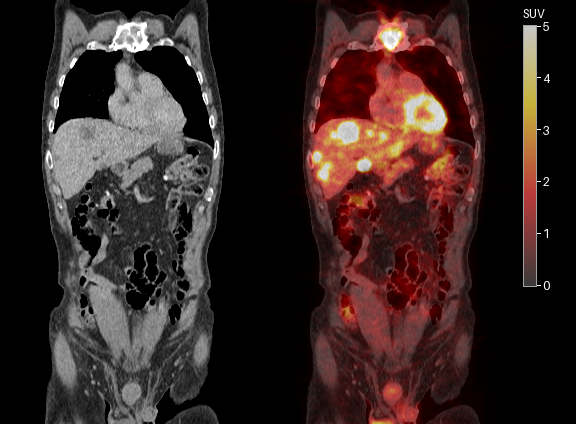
18F-FDG PET/CT, coronal view; left: CT; right: fused PET/CT.
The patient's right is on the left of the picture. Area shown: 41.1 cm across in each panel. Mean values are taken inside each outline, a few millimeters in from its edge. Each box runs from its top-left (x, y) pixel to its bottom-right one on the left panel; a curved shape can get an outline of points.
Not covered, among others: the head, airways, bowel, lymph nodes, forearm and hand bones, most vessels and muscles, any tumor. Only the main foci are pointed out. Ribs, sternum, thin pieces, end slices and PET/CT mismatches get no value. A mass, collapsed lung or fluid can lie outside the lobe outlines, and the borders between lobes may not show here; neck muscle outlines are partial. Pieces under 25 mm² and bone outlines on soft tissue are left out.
The plane lies in the front part of the trunk.
Outlined structures:
- Liver: outline (78, 118) (89, 118) (89, 119) (85, 119) (84, 121) (79, 121) (77, 125) (75, 126) (75, 128) (74, 130) (68, 130) (67, 131) (67, 138) (66, 140) (64, 141) (64, 143) (65, 144) (67, 143) (68, 141) (70, 140) (70, 139) (71, 141) (77, 141) (77, 142) (75, 143) (77, 146) (83, 146) (84, 144) (95, 143) (96, 141) (98, 140) (98, 128) (99, 126) (98, 125) (96, 125) (95, 122) (93, 121) (93, 120) (103, 120) (104, 122) (109, 122) (110, 124) (112, 124) (111, 126) (112, 128) (114, 128) (115, 126) (116, 126) (117, 128) (120, 128) (121, 129) (127, 129) (128, 131) (134, 131) (135, 133) (145, 133) (146, 135) (153, 135) (154, 137) (159, 137) (159, 140) (158, 140) (157, 142) (154, 142) (152, 144) (152, 145) (150, 145) (149, 147) (147, 148) (147, 149) (145, 149) (144, 151) (142, 151) (141, 153) (139, 153) (138, 155) (138, 152) (139, 150) (141, 149) (141, 144) (143, 143) (142, 141) (141, 140) (137, 140) (136, 142) (131, 143) (130, 145) (128, 145) (127, 147) (125, 148) (125, 149) (127, 150) (128, 152) (128, 155) (130, 156) (131, 158) (132, 156) (135, 156) (135, 157) (132, 157) (131, 158) (127, 158) (126, 160) (124, 161) (124, 162) (117, 162) (116, 164) (110, 164) (110, 161) (107, 157) (101, 157) (100, 158) (98, 158) (97, 160) (96, 160) (96, 159) (97, 159) (99, 157) (99, 156) (101, 156) (102, 154) (101, 153) (95, 153) (94, 154) (94, 157) (92, 158) (92, 160) (94, 161) (94, 168) (95, 169) (94, 171) (94, 173) (92, 174) (91, 177) (89, 177) (88, 179) (86, 180) (85, 183) (83, 184) (82, 187) (78, 189) (77, 192) (74, 192) (73, 194) (72, 194) (71, 196) (69, 197) (69, 198) (64, 198) (62, 194) (62, 188) (60, 187) (60, 184) (54, 172) (54, 163) (58, 163) (58, 168) (57, 170) (55, 171) (55, 175) (56, 177) (58, 178) (59, 180) (61, 180) (62, 182) (65, 182) (67, 179) (67, 176) (68, 175) (68, 173) (67, 171) (68, 171) (69, 169) (71, 168) (71, 163) (69, 160) (62, 160) (61, 162) (60, 162) (60, 158) (61, 158) (62, 156) (60, 155) (60, 152) (59, 151) (57, 151) (56, 149) (54, 149) (53, 151) (52, 151) (53, 149) (53, 144) (55, 140) (55, 135) (58, 129) (60, 127) (60, 126) (62, 126) (63, 124) (65, 124) (66, 122) (68, 122) (69, 120) (77, 120); SUVmean 2.1
- Right middle lobe: (55, 81) to (113, 130); SUVmean 1.1
- Left upper lobe: outline (156, 47) (171, 47) (182, 56) (185, 65) (192, 69) (199, 86) (200, 97) (204, 103) (212, 145) (204, 140) (187, 136) (184, 128) (189, 119) (188, 113) (184, 112) (181, 103) (173, 97) (156, 74) (145, 70) (137, 63) (135, 59) (137, 53) (150, 53); SUVmean 0.6
- Right upper lobe: (65, 51) to (120, 85); SUVmean 1.1
- Pancreas: (121, 158) to (152, 187); SUVmean 2.1
- Stomach: (156, 137) to (183, 155) and (112, 161) to (127, 172); SUVmean 2.0; in or next to it: peak above SUV 5, the top of the scale
- Myocardium: (145, 94) to (185, 134); above SUV 5, the top of the scale
- Right atrium: (106, 88) to (126, 123); SUVmean 1.7
- Left ventricle: (156, 101) to (180, 130); SUVmean 4.2
- Right ventricle: (123, 83) to (163, 132); SUVmean 2.0
- Aorta: (116, 64) to (131, 91); SUVmean 1.7
- Portal and splenic vein: (95, 154) to (100, 157)
- Pulmonary artery: (137, 73) to (158, 82); SUVmean 1.6
- Sternum: (112, 23) to (147, 52)
- Right ribs: (88, 43) to (94, 48) and (70, 60) to (75, 68) and (60, 75) to (64, 85) and (54, 98) to (58, 108) and (49, 122) to (53, 132) and (46, 152) to (52, 168)
- Left ribs: (161, 39) to (171, 46) and (184, 56) to (189, 65) and (196, 73) to (202, 83) and (203, 94) to (206, 104) and (209, 116) to (213, 128) and (214, 141) to (218, 158)
A focus of increased uptake lies in the sternum, at (119, 30) to (139, 50); peak above SUV 5, the top of the scale.
There is also increased uptake at (70, 122) to (97, 143), (57, 163) to (68, 179), (96, 159) to (107, 170), (52, 152) to (59, 160), (119, 133) to (124, 140) and (131, 146) to (138, 151) (brightest of these: peak above SUV 5, the top of the scale).